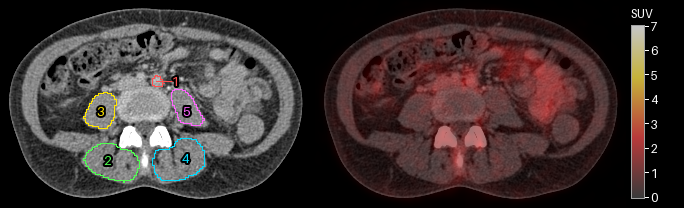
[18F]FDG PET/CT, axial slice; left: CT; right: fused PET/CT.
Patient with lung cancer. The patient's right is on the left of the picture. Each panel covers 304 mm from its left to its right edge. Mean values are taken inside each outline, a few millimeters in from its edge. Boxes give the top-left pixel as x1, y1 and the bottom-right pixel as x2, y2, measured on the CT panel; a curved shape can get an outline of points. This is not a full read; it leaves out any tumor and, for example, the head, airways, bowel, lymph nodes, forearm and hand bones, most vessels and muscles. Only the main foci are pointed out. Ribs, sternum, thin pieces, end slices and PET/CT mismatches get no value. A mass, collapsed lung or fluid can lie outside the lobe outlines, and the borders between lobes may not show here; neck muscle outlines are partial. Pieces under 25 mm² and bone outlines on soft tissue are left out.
Abdominal level.
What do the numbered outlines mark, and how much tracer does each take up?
1: left common iliac artery
2: right deep back muscles, SUVmean 0.5
3: right psoas, SUVmean 0.7
4: left deep back muscles, SUVmean 0.6
5: left psoas, SUVmean 0.6
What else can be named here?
Right common iliac artery: x1=135 y1=72 x2=145 y2=80
Left common iliac vein: x1=137 y1=81 x2=145 y2=85
Right common iliac vein: x1=123 y1=79 x2=130 y2=86
Vertebrae (parts of two levels): x1=120 y1=126 x2=134 y2=146 and x1=155 y1=126 x2=170 y2=146 and x1=129 y1=132 x2=140 y2=145 and x1=151 y1=132 x2=164 y2=145